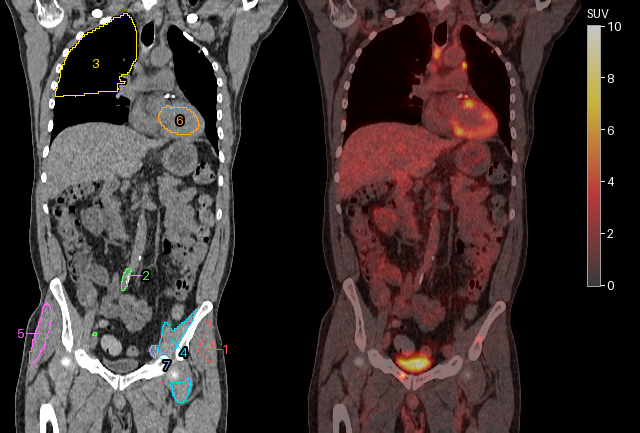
18F-FDG PET/CT, coronal view; CT on the left, PET fused with CT on the right.
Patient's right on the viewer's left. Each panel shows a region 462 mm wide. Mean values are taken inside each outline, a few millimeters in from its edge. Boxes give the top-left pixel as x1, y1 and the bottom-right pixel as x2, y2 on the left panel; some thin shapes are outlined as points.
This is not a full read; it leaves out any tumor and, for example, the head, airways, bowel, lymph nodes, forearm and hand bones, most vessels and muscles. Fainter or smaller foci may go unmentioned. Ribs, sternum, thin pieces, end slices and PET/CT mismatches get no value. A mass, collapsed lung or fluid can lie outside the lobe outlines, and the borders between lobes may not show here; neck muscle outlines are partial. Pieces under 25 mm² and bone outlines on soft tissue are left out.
The plane lies in the middle of the trunk.
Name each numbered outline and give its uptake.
1: left gluteus medius, mean SUV 0.6
2: right iliac or femoral artery
3: upper lobe of the right lung, mean SUV 0.4
4: left iliopsoas muscle, mean SUV 0.7
5: right gluteus medius, mean SUV 0.6
6: left ventricle, mean SUV 2.7
7: left external iliac or femoral vein
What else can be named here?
Bladder: x1=103 y1=358 x2=136 y2=374; SUV up to 9.8 here
Liver: x1=46 y1=124 x2=165 y2=198; mean SUV 2.2
Lower lobe of the left lung: x1=205 y1=127 x2=217 y2=151
Lower lobe of the right lung: x1=50 y1=96 x2=125 y2=140; mean SUV 0.3
Middle lobe of the right lung: x1=76 y1=92 x2=127 y2=119; mean SUV 0.6
Upper lobe of the left lung: x1=167 y1=26 x2=216 y2=126; mean SUV 0.4
Pancreas: x1=158 y1=174 x2=182 y2=188 and x1=108 y1=197 x2=118 y2=211; mean SUV 1.9
Stomach with its contents: x1=159 y1=141 x2=197 y2=175; mean SUV 1.6
Left lobe of the thyroid: x1=155 y1=11 x2=161 y2=25
Heart muscle: outline 172,101 187,101 202,114 204,130 199,136 195,138 168,138 159,132 158,122 164,129 177,135 190,135 199,128 200,124 196,114 186,106 170,106; mean SUV 4.1
Right atrium: x1=130 y1=105 x2=155 y2=132; mean SUV 1.6
Aorta: x1=130 y1=197 x2=146 y2=267 and x1=150 y1=47 x2=171 y2=66 and x1=153 y1=99 x2=160 y2=106; mean SUV 1.8
Left external iliac artery: x1=155 y1=343 x2=157 y2=348
Right external iliac or femoral vein: x1=90 y1=336 x2=96 y2=348
IVC: x1=120 y1=223 x2=124 y2=248
Portal or splenic vein: x1=156 y1=176 x2=160 y2=181
Pulmonary artery: x1=132 y1=69 x2=173 y2=91; mean SUV 1.8
Left gluteus minimus: x1=191 y1=322 x2=204 y2=368; mean SUV 0.7
Right gluteus minimus: x1=48 y1=298 x2=61 y2=344; mean SUV 0.6
Right iliopsoas muscle: x1=65 y1=296 x2=92 y2=348 and x1=55 y1=371 x2=70 y2=395; mean SUV 0.6
Left pelvic bone: outline 160,356 168,358 168,365 162,374 156,374 149,378 137,378 120,389 120,375 132,373 146,364 151,366; mean SUV 1.0
Left iliac bone: outline 206,300 209,300 212,304 212,308 196,322 195,329 188,341 187,351 182,359 178,359 176,351 181,339 189,329 199,307; mean SUV 1.1
Right iliac bone: outline 54,277 59,281 68,315 70,338 72,339 70,350 62,342 62,309 49,286; mean SUV 1.0
Right acetabulum and pubis: outline 78,349 85,352 92,360 97,360 110,373 117,375 116,387 113,387 98,372 90,372 85,366 78,365 75,353; mean SUV 0.7 away from the focus
Left clavicle: x1=187 y1=13 x2=196 y2=23
Right clavicle: x1=92 y1=9 x2=101 y2=18
Left femur: x1=171 y1=371 x2=177 y2=378
Right femur: x1=40 y1=403 x2=58 y2=432 and x1=60 y1=356 x2=70 y2=366; mean SUV 0.4
Left humerus: x1=243 y1=0 x2=256 y2=10; mean SUV 0.4
Right humerus: x1=36 y1=0 x2=63 y2=27; mean SUV 0.6
Vertebra: x1=142 y1=0 x2=155 y2=8
Right ribs: x1=100 y1=17 x2=110 y2=23 and x1=76 y1=32 x2=82 y2=38 and x1=62 y1=49 x2=67 y2=55 and x1=56 y1=64 x2=61 y2=72 and x1=51 y1=82 x2=55 y2=89 and x1=49 y1=99 x2=53 y2=108 and x1=48 y1=120 x2=52 y2=130 and x1=43 y1=146 x2=47 y2=156 and x1=41 y1=172 x2=45 y2=181 and x1=44 y1=204 x2=47 y2=211
Left ribs: x1=183 y1=32 x2=191 y2=40 and x1=203 y1=47 x2=206 y2=55 and x1=212 y1=62 x2=217 y2=70 and x1=217 y1=79 x2=220 y2=85 and x1=217 y1=94 x2=220 y2=102 and x1=217 y1=111 x2=220 y2=119 and x1=218 y1=127 x2=221 y2=138 and x1=219 y1=150 x2=223 y2=160 and x1=219 y1=176 x2=221 y2=185 and x1=217 y1=210 x2=220 y2=218
A focus of increased uptake lies in the chest, left of the midline, next to the upper lobe of the left lung and the aorta, at x1=167 y1=62 x2=174 y2=70; SUV up to 6.9 here. A focus of increased uptake lies in the chest, left of the midline, next to the upper lobe of the right lung, at x1=139 y1=47 x2=147 y2=59; SUV up to 6.6 here. There is a focus of increased uptake over the right pubis (SUV up to 6.4 here), at x1=106 y1=373 x2=111 y2=378. There is a focus of increased uptake in the chest, left of the midline (SUV up to 3.9 here), at x1=139 y1=64 x2=145 y2=70.